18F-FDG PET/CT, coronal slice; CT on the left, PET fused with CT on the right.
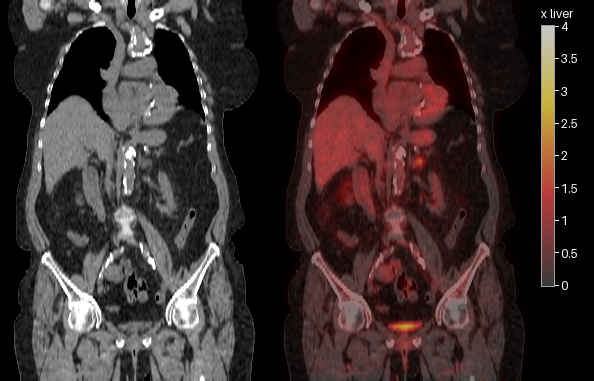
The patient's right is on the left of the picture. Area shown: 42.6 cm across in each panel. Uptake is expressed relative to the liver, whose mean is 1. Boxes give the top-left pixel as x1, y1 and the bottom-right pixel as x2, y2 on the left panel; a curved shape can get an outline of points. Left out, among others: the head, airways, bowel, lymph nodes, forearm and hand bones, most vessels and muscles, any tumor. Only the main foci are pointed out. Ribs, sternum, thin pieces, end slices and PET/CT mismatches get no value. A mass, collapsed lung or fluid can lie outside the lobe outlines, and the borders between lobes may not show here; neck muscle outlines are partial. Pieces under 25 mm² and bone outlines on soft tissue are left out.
The plane lies in the middle of the trunk.
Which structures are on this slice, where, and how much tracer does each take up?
[{"structure": "left adrenal gland", "location": "x1=138 y1=156 x2=150 y2=168"}, {"structure": "urinary bladder", "location": "x1=119 y1=322 x2=150 y2=330", "uptake": "peak uptake 2.8 times the liver's mean"}, {"structure": "gallbladder", "location": "x1=78 y1=162 x2=83 y2=165"}, {"structure": "left kidney", "location": "x1=157 y1=172 x2=175 y2=211", "uptake": "mean uptake 0.7 times the liver's"}, {"structure": "right kidney", "location": "x1=75 y1=197 x2=81 y2=205"}, {"structure": "liver", "location": "x1=43 y1=97 x2=113 y2=193", "uptake": "here 1.0 times the whole liver's mean"}, {"structure": "right lower lobe", "location": "outline 52,91 87,91 88,94 94,94 95,97 100,97 101,108 106,118 102,118 90,100 86,96 80,96 79,93 70,93 69,96 63,96 48,111 48,103 51,102"}, {"structure": "right middle lobe", "location": "x1=52 y1=75 x2=104 y2=96", "uptake": "mean uptake 0.3 times the liver's"}, {"structure": "left upper lobe", "location": "x1=155 y1=31 x2=203 y2=115", "uptake": "mean uptake 0.2 times the liver's"}, {"structure": "right upper lobe", "location": "x1=60 y1=28 x2=114 y2=74", "uptake": "mean uptake 0.2 times the liver's"}, {"structure": "pancreas", "location": "x1=155 y1=150 x2=163 y2=155"}, {"structure": "stomach", "location": "x1=136 y1=128 x2=166 y2=146", "uptake": "mean uptake 1.0 times the liver's"}, {"structure": "left thyroid lobe", "location": "x1=135 y1=9 x2=140 y2=18"}, {"structure": "right thyroid lobe", "location": "x1=122 y1=9 x2=126 y2=18"}, {"structure": "myocardium", "location": "outline 152,84 170,84 176,94 173,115 170,116 168,121 163,121 162,124 146,124 145,121 142,121 142,116 145,119 160,119 161,116 165,115 169,105 170,94 166,90 155,90"}, {"structure": "left atrium", "location": "x1=121 y1=84 x2=148 y2=115"}, {"structure": "right atrium", "location": "x1=103 y1=87 x2=129 y2=121", "uptake": "mean uptake 0.8 times the liver's"}, {"structure": "left ventricle", "location": "x1=143 y1=87 x2=169 y2=118", "uptake": "mean uptake 1.1 times the liver's"}, {"structure": "aorta", "location": "x1=122 y1=144 x2=134 y2=193 and x1=133 y1=37 x2=144 y2=52", "uptake": "mean uptake 0.8 times the liver's"}, {"structure": "left iliac artery", "location": "outline 139,240 141,240 142,244 146,244 148,255 151,259 153,259 155,268 152,268 148,256 144,255 144,253 141,252"}, {"structure": "right iliac artery", "location": "outline 121,247 123,247 123,252 120,252 119,255 116,256 116,258 112,258 111,261 108,261 105,265 105,268 105,262 107,261 110,253 113,253 114,250 120,250 and x1=97 y1=272 x2=102 y2=283"}, {"structure": "left common iliac vein", "location": "x1=127 y1=234 x2=136 y2=246"}, {"structure": "left iliac vein", "location": "x1=161 y1=281 x2=166 y2=293"}, {"structure": "right iliac vein", "location": "x1=97 y1=281 x2=102 y2=293"}, {"structure": "right common iliac vein", "location": "x1=114 y1=234 x2=119 y2=243"}, {"structure": "inferior vena cava", "location": "x1=104 y1=137 x2=116 y2=193 and x1=112 y1=119 x2=128 y2=130"}, {"structure": "portal and splenic vein", "location": "x1=86 y1=144 x2=91 y2=149 and x1=147 y1=150 x2=150 y2=152"}, {"structure": "pulmonary artery", "location": "x1=124 y1=56 x2=154 y2=74", "uptake": "mean uptake 0.9 times the liver's"}, {"structure": "left gluteus medius", "location": "x1=210 y1=259 x2=229 y2=311", "uptake": "mean uptake 0.3 times the liver's"}, {"structure": "right gluteus medius", "location": "x1=34 y1=269 x2=51 y2=314", "uptake": "mean uptake 0.3 times the liver's"}, {"structure": "left gluteus minimus", "location": "x1=200 y1=272 x2=211 y2=311"}, {"structure": "right gluteus minimus", "location": "x1=49 y1=272 x2=63 y2=311"}, {"structure": "left iliopsoas", "location": "outline 145,222 148,222 163,240 174,272 182,272 183,269 188,269 192,262 195,262 202,253 205,253 198,271 195,271 179,289 175,289 174,293 162,280 155,264 155,259 149,249 and x1=191 y1=334 x2=198 y2=346", "uptake": "mean uptake 0.3 times the liver's"}, {"structure": "right iliopsoas", "location": "x1=62 y1=253 x2=100 y2=296 and x1=65 y1=334 x2=75 y2=349", "uptake": "mean uptake 0.3 times the liver's"}, {"structure": "left ilium and acetabulum", "location": "outline 210,244 215,244 218,255 214,256 203,272 203,277 195,294 196,302 194,305 181,305 180,308 176,308 173,318 168,324 166,321 166,309 170,300 177,293 177,290 183,287 195,272 199,271 202,262 206,258", "uptake": "mean uptake 0.5 times the liver's"}, {"structure": "left pubic bone", "location": "x1=143 y1=337 x2=150 y2=346"}, {"structure": "right ilium and acetabulum", "location": "outline 44,253 50,253 50,258 58,271 68,281 71,281 80,290 81,294 88,294 89,297 92,297 100,312 101,321 98,327 96,327 97,319 93,318 91,311 86,311 85,308 69,308 68,297 62,284 51,269 48,268 48,265 42,261", "uptake": "mean uptake 0.5 times the liver's"}, {"structure": "right pubic bone", "location": "x1=117 y1=337 x2=124 y2=349"}, {"structure": "left clavicle", "location": "x1=149 y1=9 x2=162 y2=21"}, {"structure": "right clavicle", "location": "x1=89 y1=3 x2=99 y2=11"}, {"structure": "left femur", "location": "x1=173 y1=303 x2=198 y2=327 and x1=200 y1=375 x2=203 y2=380", "uptake": "mean uptake 0.2 times the liver's"}, {"structure": "right femur", "location": "x1=68 y1=306 x2=94 y2=330", "uptake": "mean uptake 0.3 times the liver's"}, {"structure": "right humerus", "location": "x1=41 y1=0 x2=49 y2=8"}, {"structure": "vertebrae (parts of two levels)", "location": "x1=117 y1=206 x2=127 y2=214 and x1=119 y1=215 x2=134 y2=233"}, {"structure": "right ribs", "location": "x1=95 y1=22 x2=103 y2=27 and x1=76 y1=31 x2=80 y2=36 and x1=66 y1=44 x2=69 y2=52 and x1=60 y1=59 x2=62 y2=65 and x1=53 y1=72 x2=58 y2=77 and x1=48 y1=84 x2=51 y2=93 and x1=45 y1=100 x2=49 y2=108 and x1=40 y1=119 x2=44 y2=127 and x1=39 y1=141 x2=41 y2=146 and x1=37 y1=162 x2=40 y2=171"}, {"structure": "left ribs", "location": "x1=157 y1=25 x2=167 y2=30 and x1=180 y1=34 x2=183 y2=43 and x1=193 y1=62 x2=196 y2=71 and x1=197 y1=78 x2=201 y2=83 and x1=201 y1=91 x2=205 y2=99 and x1=203 y1=106 x2=207 y2=115 and x1=207 y1=125 x2=210 y2=133 and x1=208 y1=144 x2=210 y2=149 and x1=212 y1=166 x2=214 y2=171"}]